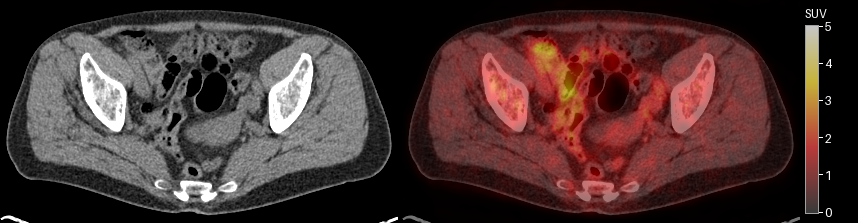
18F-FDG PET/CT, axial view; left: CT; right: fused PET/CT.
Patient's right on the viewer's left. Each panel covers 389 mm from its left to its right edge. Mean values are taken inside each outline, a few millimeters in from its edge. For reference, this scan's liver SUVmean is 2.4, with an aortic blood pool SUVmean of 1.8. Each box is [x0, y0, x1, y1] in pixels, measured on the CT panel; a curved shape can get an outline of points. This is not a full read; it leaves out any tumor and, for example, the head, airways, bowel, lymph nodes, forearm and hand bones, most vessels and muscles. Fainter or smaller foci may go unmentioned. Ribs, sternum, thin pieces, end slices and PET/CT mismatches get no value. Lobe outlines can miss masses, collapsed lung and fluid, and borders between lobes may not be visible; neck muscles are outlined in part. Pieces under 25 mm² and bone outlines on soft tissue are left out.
Pelvis.
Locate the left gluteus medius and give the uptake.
At [290, 57, 363, 144]; mean SUV 0.8.
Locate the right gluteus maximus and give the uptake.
Outline 33,126 137,165 149,177 153,190 144,190 103,171 42,158 31,142; mean SUV 0.7.
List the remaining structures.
Sacrum: [174, 180, 237, 201] and [154, 180, 164, 188]; mean SUV 1.1
Left gluteus maximus: outline 359,128 361,144 354,155 290,171 260,187 245,187 254,171 285,152 318,145 333,135; mean SUV 0.7
Right iliac bone: [81, 54, 126, 130]; mean SUV 1.8
Right gluteus medius: [30, 59, 104, 144]; mean SUV 0.8
Left iliopsoas muscle: [259, 37, 318, 85]; mean SUV 1.0
Left iliac bone: [268, 54, 312, 131]; mean SUV 1.5
Left external iliac vein: [245, 91, 260, 111]
Left gluteus minimus: outline 324,55 332,62 326,96 315,113 298,124 315,91 318,62; mean SUV 0.8
Left external iliac artery: [251, 75, 261, 93]
Right external iliac vein: [134, 69, 147, 96]; mean SUV 1.7, below the liver
Right iliopsoas muscle: [74, 37, 130, 82]; mean SUV 1.0
Right gluteus minimus: outline 65,52 73,59 76,90 95,115 96,122 82,118 65,93 59,71 59,59; mean SUV 0.8
Right external iliac artery: [127, 54, 140, 68]